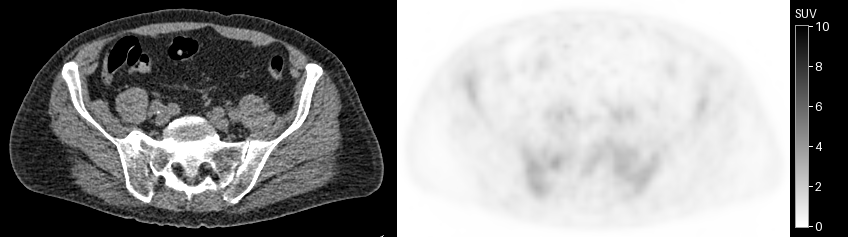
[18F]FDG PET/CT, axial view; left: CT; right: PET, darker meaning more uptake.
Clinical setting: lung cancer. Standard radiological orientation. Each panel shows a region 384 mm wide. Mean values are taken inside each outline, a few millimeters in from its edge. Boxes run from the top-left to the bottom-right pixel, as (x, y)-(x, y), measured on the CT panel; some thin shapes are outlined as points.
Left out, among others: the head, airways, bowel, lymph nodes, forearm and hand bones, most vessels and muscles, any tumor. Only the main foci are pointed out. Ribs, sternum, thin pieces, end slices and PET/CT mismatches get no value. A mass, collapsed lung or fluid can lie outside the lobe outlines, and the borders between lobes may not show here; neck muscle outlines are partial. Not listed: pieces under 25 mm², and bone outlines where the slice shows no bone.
Pelvic level.
Anatomy and uptake:
- Left iliac artery: (229, 109)-(239, 120)
- Right iliac artery: (150, 100)-(162, 113)
- Left iliac vein: (207, 109)-(229, 130); mean SUV 1.7
- Right iliac vein: (155, 108)-(168, 125)
- Left paraspinal muscles: (197, 194)-(220, 210); mean SUV 0.9
- Right paraspinal muscles: (155, 188)-(183, 208); mean SUV 0.9
- Left gluteus maximus: (244, 160)-(334, 208); mean SUV 0.7
- Right gluteus maximus: (67, 158)-(129, 205); mean SUV 0.7
- Left gluteus medius: outline (327, 88) (334, 89) (339, 101) (336, 145) (271, 176) (261, 176) (275, 152) (314, 122); mean SUV 0.7
- Right gluteus medius: outline (52, 97) (62, 98) (72, 113) (117, 155) (120, 170) (116, 174) (104, 170) (85, 153) (70, 147) (53, 133) (49, 114); mean SUV 0.7
- Left gluteus minimus: outline (318, 86) (322, 89) (322, 94) (319, 110) (313, 122) (302, 133) (292, 137) (292, 134) (306, 120)
- Left iliopsoas muscle: (238, 77)-(305, 137); mean SUV 0.8
- Right iliopsoas muscle: (83, 89)-(148, 134); mean SUV 0.7
- Left iliac bone: outline (309, 63) (317, 64) (322, 73) (314, 83) (305, 119) (271, 149) (254, 184) (245, 194) (236, 202) (224, 199) (224, 194) (226, 197) (232, 190) (237, 171) (246, 159) (247, 143) (277, 137) (297, 117); mean SUV 1.9
- Right iliac bone: outline (69, 61) (77, 64) (82, 99) (88, 113) (115, 137) (125, 138) (134, 132) (133, 144) (153, 192) (148, 202) (127, 188) (117, 146) (75, 107) (63, 76) (64, 64); mean SUV 2.2
- Sacrum: (134, 132)-(246, 199); mean SUV 1.9
- Vertebra: (169, 117)-(203, 128)